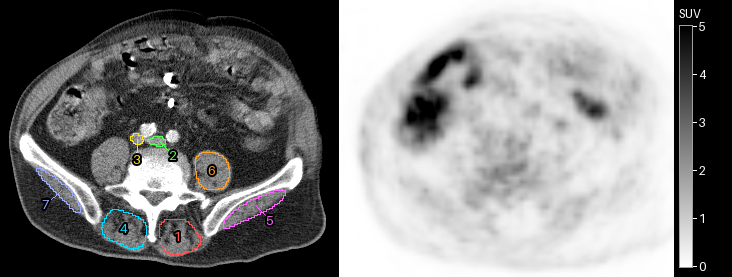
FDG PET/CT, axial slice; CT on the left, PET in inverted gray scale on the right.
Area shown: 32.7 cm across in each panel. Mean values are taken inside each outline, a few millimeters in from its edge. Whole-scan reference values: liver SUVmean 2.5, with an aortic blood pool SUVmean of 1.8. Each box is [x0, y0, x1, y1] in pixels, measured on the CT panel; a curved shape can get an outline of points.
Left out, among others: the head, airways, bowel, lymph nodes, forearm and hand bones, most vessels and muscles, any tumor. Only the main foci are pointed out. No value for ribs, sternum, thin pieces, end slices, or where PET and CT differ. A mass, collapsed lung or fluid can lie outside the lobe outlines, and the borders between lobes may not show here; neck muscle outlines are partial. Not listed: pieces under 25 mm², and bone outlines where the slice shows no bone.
Lower abdomen, at the iliac crests.
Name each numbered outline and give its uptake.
1: left deep back muscles, SUVmean 0.5
2: left common iliac vein
3: right common iliac vein
4: right deep back muscles, SUVmean 0.8
5: left gluteus medius, SUVmean 0.8
6: left psoas, SUVmean 1.0
7: right gluteus medius, SUVmean 0.5
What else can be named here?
Left common iliac artery: [166, 130, 178, 143]
Right common iliac artery: [139, 124, 155, 137]
Right psoas: [92, 139, 128, 180]; SUVmean 0.7
Left ilium: outline 296,156 302,161 302,175 297,184 241,201 222,219 214,234 208,237 204,234 204,219 221,199 263,184; SUVmean 0.8
Right ilium: outline 26,132 42,152 91,190 101,213 97,223 87,220 75,193 57,175 24,157 19,149 19,138; SUVmean 0.8
Sacrum: [201, 198, 211, 208]
Vertebra: outline 139,158 172,162 180,168 186,188 203,196 178,203 174,209 161,209 155,218 152,241 149,240 147,213 142,208 135,208 122,195 106,189 107,185 122,184 129,175 130,165; SUVmean 1.5
Further areas of uptake in the abdomen or pelvis: [67, 96, 105, 129], [85, 49, 124, 82] and [127, 76, 136, 84]; highest among them: peak above SUV 5, the top of the scale.